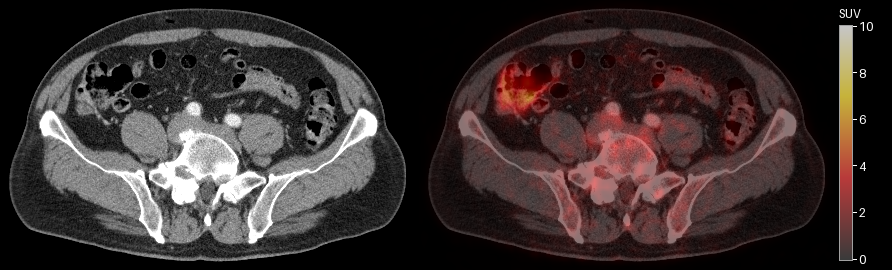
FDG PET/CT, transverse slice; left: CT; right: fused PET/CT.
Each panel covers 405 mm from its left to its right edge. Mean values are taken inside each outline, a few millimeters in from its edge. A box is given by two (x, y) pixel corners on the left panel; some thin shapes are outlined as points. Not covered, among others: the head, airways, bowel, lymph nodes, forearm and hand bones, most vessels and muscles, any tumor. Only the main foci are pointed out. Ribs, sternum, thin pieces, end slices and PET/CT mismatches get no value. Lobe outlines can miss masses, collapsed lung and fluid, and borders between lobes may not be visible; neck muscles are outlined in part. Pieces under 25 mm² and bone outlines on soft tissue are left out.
Pelvis.
| Structure | Location | Uptake |
|---|---|---|
| left iliac artery | (225, 115)-(241, 126) | - |
| right common iliac artery | (187, 102)-(200, 117) | - |
| left iliac vein | (188, 119)-(240, 147) | SUVmean about 2.2 |
| right common iliac vein | (167, 113)-(187, 140) | SUVmean about 1.4 |
| left deep back muscles | (214, 207)-(244, 241) | SUVmean about 1.0 |
| right deep back muscles | (165, 205)-(201, 240) | SUVmean about 0.6 |
| left gluteus maximus | (277, 213)-(321, 234) | SUVmean about 0.4 |
| right gluteus maximus | (94, 215)-(140, 234) | SUVmean about 0.4 |
| left gluteus medius | (277, 139)-(372, 215) | SUVmean about 0.6 |
| right gluteus medius | (44, 139)-(136, 214) | SUVmean about 0.5 |
| left psoas | (239, 115)-(281, 157) | SUVmean about 1.0 |
| left iliacus | outline (347, 124) (343, 140) (329, 157) (310, 166) (281, 172) (273, 169) (284, 159) (309, 155) (326, 147) | SUVmean about 0.7 |
| right iliopsoas | (124, 113)-(167, 157) and outline (74, 138) (91, 150) (115, 151) (132, 156) (138, 166) (111, 166) (94, 160) (77, 146) | SUVmean about 0.8 |
| left ilium | outline (359, 108) (366, 108) (373, 115) (377, 121) (375, 132) (351, 144) (315, 172) (296, 175) (288, 181) (273, 202) (270, 210) (272, 223) (261, 237) (250, 243) (248, 213) (268, 183) (268, 176) (317, 167) (332, 158) | SUVmean about 1.3 |
| right ilium | outline (47, 110) (55, 113) (70, 140) (94, 161) (116, 170) (143, 171) (150, 197) (160, 208) (163, 243) (150, 235) (139, 220) (141, 205) (123, 178) (88, 163) (72, 147) (42, 132) (39, 122) | SUVmean about 1.4 |
| sacrum | (213, 171)-(264, 203) and (148, 167)-(193, 195) | SUVmean about 1.4 |
| vertebra | (167, 131)-(238, 177) and (181, 193)-(192, 201) and (224, 195)-(235, 201) and (205, 216)-(210, 224) | SUVmean about 2.1 |
There is increased uptake outside the named organs at (99, 91)-(115, 104) and (83, 78)-(94, 100) (brightest of these: peak SUV 5.6 in this picture).